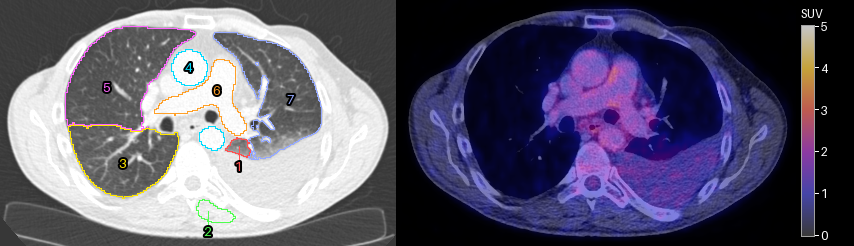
PET/CT with FDG, axial view (lung window); CT on the left, PET fused with CT on the right.
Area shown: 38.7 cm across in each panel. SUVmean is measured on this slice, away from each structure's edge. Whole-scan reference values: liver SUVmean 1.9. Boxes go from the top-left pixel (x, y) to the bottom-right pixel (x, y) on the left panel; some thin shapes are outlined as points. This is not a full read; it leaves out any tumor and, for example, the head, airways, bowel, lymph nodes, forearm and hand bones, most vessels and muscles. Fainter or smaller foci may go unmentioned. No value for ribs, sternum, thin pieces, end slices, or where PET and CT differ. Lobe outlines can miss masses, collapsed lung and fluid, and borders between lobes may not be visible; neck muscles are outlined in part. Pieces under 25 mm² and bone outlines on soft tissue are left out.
The slice passes through the chest.
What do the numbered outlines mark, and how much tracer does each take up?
1: left lower lobe
2: left deep back muscles, SUVmean 0.7
3: right lower lobe, SUVmean 0.4, well below the liver
4: aorta, SUVmean 1.6, below the liver
5: right upper lobe, SUVmean 0.3, well below the liver
6: pulmonary artery, SUVmean 1.7, similar to the liver
7: left upper lobe, SUVmean 0.5, well below the liver
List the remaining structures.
Right deep back muscles: (144, 197) to (186, 218); SUVmean 0.7
Left scapula: outline (364, 125) (366, 134) (351, 146) (343, 168) (325, 186) (319, 188) (319, 184) (324, 179) (342, 166) (348, 153) (351, 138)
Right scapula: outline (31, 111) (36, 113) (48, 131) (51, 159) (67, 178) (68, 183) (64, 181) (49, 161) (45, 132) (31, 120)
Sternum: (184, 15) to (213, 28)
Vertebrae (parts of two levels): (158, 145) to (226, 207) and (187, 199) to (193, 208); SUVmean 1.4
Right ribs: (67, 46) to (84, 73) and (53, 105) to (63, 124) and (57, 137) to (70, 158) and (161, 167) to (175, 183) and outline (71, 171) (80, 174) (87, 184) (100, 194) (95, 196) (97, 202) (110, 207) (101, 207) (88, 198) (74, 181)
Left ribs: (273, 36) to (289, 47) and (318, 83) to (330, 111) and (321, 136) to (330, 162) and outline (213, 168) (241, 200) (256, 208) (272, 210) (277, 216) (262, 220) (234, 207) (211, 180) and (299, 179) to (315, 202)